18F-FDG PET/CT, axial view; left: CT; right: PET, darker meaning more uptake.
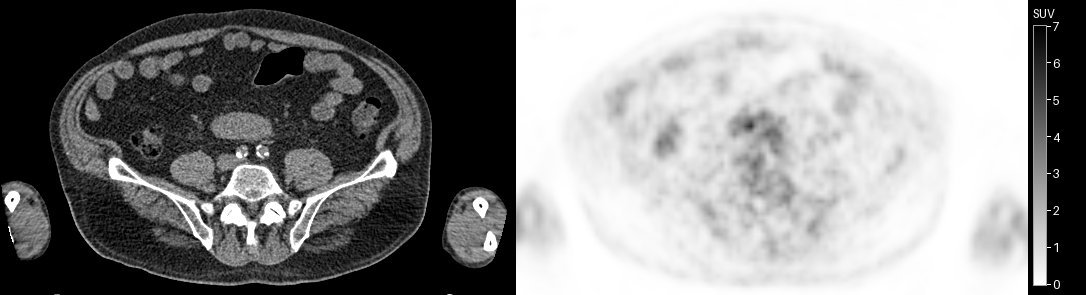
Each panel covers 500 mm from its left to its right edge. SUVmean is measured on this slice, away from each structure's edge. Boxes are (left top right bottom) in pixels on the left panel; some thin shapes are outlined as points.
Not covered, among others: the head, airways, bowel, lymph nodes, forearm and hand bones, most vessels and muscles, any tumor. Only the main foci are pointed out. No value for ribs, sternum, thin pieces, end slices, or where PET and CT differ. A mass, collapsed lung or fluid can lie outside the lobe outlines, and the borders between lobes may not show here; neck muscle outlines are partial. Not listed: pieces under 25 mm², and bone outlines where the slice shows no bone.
Pelvis.
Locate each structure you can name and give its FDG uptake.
| Structure | Location | Uptake |
|---|---|---|
| left common iliac artery | (257 144 270 157) | - |
| right common iliac artery | (235 146 248 157) | - |
| right common iliac vein | (217 155 233 169) | - |
| left deep back muscles | (260 227 287 262) | SUVmean about 1.2 |
| right deep back muscles | (217 224 247 263) | SUVmean about 0.8 |
| left gluteus maximus | (324 232 351 246) | - |
| right gluteus maximus | (155 232 191 248) | - |
| left gluteus medius | (314 178 387 231) | SUVmean about 0.7 |
| right gluteus medius | (117 183 188 229) | SUVmean about 0.7 |
| left iliopsoas | (283 149 340 194) | SUVmean about 1.0 |
| right psoas | (172 152 214 186) | SUVmean about 1.1 |
| right iliacus | outline 144,177 157,177 170,181 181,189 187,190 188,196 149,182 | - |
| left ilium | outline 383,150 390,150 396,161 393,176 374,177 332,192 317,207 308,236 294,251 291,230 300,219 308,198 359,177 | SUVmean about 1.5 |
| right ilium | outline 112,157 119,158 147,183 193,200 200,219 213,232 211,248 206,248 195,236 177,204 165,194 139,183 112,179 107,172 | SUVmean about 1.5 |
| sacrum | (288 200 300 214) and (201 203 213 214) | - |
| vertebra | (217 166 280 200) and (224 209 245 225) and (261 209 280 223) and (248 223 253 242) | SUVmean about 2.4 |
There is increased uptake at (228 120 237 129) (peak SUV 5.7 in this picture).